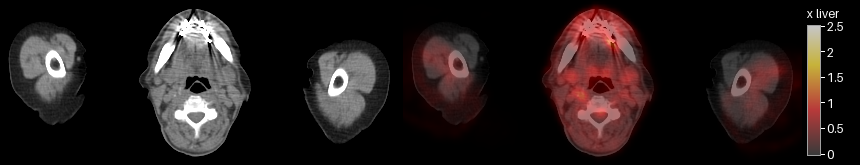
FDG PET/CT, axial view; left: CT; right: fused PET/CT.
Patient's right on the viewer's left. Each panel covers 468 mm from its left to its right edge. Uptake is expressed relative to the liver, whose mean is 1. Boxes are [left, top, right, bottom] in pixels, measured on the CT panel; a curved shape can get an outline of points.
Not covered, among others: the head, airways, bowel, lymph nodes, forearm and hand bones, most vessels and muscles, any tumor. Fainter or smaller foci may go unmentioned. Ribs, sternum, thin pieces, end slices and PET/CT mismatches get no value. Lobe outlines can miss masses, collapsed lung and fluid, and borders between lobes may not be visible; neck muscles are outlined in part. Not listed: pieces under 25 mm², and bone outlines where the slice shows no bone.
Level of the middle cervical spine.
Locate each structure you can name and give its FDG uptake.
Left humerus, [329, 68, 347, 95], mean uptake 0.2 times the liver's. Right humerus [45, 49, 64, 77]: mean uptake 0.3 times the liver's. The cervical vertebrae (parts of two levels) are at [187, 96, 202, 103] and outline 203,101 207,103 208,109 215,111 216,115 201,124 195,137 194,128 187,121 178,119 175,112 182,111 185,103 192,108 198,108.